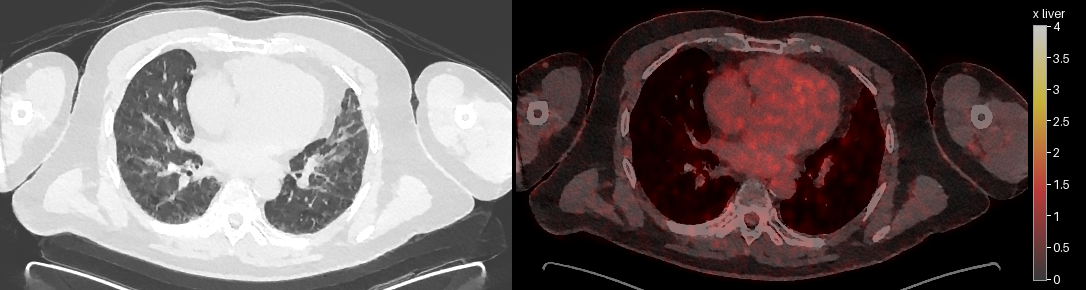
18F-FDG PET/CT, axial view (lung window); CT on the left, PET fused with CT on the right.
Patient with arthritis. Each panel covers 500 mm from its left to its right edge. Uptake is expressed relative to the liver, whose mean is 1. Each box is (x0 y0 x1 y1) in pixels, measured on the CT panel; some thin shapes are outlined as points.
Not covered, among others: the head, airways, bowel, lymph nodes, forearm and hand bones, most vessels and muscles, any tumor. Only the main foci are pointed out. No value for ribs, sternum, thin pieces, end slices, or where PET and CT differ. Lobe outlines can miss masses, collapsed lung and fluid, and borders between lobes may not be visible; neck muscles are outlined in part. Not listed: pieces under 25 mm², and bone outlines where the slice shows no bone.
Thoracic level.
[{"structure": "lower lobe of the left lung", "location": "(264 160 357 234)", "uptake": "about 0.3 x liver"}, {"structure": "lower lobe of the right lung", "location": "(116 140 220 223)", "uptake": "about 0.3 x liver"}, {"structure": "middle lobe of the right lung", "location": "(113 48 195 154)", "uptake": "about 0.2 x liver"}, {"structure": "upper lobe of the left lung", "location": "(292 88 368 190)", "uptake": "about 0.3 x liver"}, {"structure": "heart muscle", "location": "outline 301,75 313,76 322,86 325,119 311,142 292,148 284,140 302,133 314,119 315,96 312,90 307,86 298,88 277,109 266,108 260,103 281,84", "uptake": "about 0.9 x liver"}, {"structure": "left atrium", "location": "(214 129 283 171)", "uptake": "about 0.9 x liver"}, {"structure": "right atrium", "location": "(188 78 234 132)", "uptake": "about 0.8 x liver"}, {"structure": "left ventricle", "location": "(257 87 314 139)", "uptake": "about 0.9 x liver"}, {"structure": "right ventricle", "location": "(228 56 303 103)", "uptake": "about 0.9 x liver"}, {"structure": "aorta", "location": "(253 175 280 199) and (235 111 249 128)", "uptake": "about 0.8 x liver"}, {"structure": "left paraspinal muscles", "location": "(237 238 282 262)", "uptake": "about 0.3 x liver"}, {"structure": "right paraspinal muscles", "location": "(184 233 227 254)", "uptake": "about 0.4 x liver"}, {"structure": "left humerus", "location": "(456 103 476 128)", "uptake": "about 0.2 x liver"}, {"structure": "right humerus", "location": "(10 100 33 124)", "uptake": "about 0.3 x liver"}, {"structure": "left scapula", "location": "(359 228 370 239)"}, {"structure": "sternum", "location": "(230 37 264 53)"}, {"structure": "vertebrae (parts of two levels)", "location": "outline 232,180 246,186 254,198 249,222 266,240 264,245 259,245 248,230 239,230 244,218 237,211 226,217 231,228 219,227 209,236 199,236 199,232 221,216 219,195 and (226 232 241 245)"}, {"structure": "right ribs", "location": "(127 43 170 77) and (106 109 113 134) and (107 158 119 186) and outline 214,204 218,215 196,234 162,233 146,221 167,225 187,224 204,217"}, {"structure": "left ribs", "location": "(332 66 359 94) and (371 124 376 151) and (348 183 370 220) and outline 257,210 262,220 276,232 313,242 307,246 272,243 253,222"}]